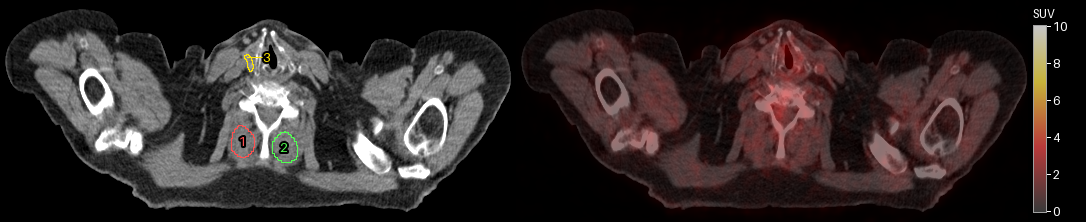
[18F]FDG PET/CT, axial view; CT on the left, PET fused with CT on the right.
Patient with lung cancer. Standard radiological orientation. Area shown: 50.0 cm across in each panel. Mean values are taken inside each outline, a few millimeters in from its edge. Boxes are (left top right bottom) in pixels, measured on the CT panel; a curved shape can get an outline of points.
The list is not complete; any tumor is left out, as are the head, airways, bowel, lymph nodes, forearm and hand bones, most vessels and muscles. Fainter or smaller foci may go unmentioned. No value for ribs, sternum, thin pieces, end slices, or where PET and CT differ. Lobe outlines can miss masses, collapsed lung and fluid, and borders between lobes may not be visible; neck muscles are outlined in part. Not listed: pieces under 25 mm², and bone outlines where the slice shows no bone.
Lower neck.
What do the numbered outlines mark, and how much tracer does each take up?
1: right deep back muscles (part), SUVmean 1.4
2: left deep back muscles (part), SUVmean 1.1
3: right thyroid lobe
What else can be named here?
Left clavicle: (354 133 389 171); SUVmean 1.1
Right clavicle: (129 131 142 152)
Left humerus: (404 97 446 156); SUVmean 0.7
Right humerus: (79 67 113 118); SUVmean 0.6
Left scapula: (399 160 428 178) and (374 122 381 132); SUVmean 0.7
Right scapula: (96 119 129 151); SUVmean 1.1
Cervical vertebrae (parts of two levels): outline 254,85 264,89 285,89 288,92 285,110 296,116 281,117 277,124 275,121 284,108 280,104 254,102 253,111 241,108 240,101 250,101 248,97 255,93 and (254 108 277 156) and (286 108 297 113); SUVmean 2.1